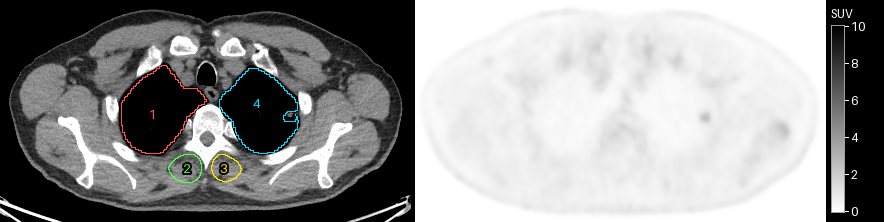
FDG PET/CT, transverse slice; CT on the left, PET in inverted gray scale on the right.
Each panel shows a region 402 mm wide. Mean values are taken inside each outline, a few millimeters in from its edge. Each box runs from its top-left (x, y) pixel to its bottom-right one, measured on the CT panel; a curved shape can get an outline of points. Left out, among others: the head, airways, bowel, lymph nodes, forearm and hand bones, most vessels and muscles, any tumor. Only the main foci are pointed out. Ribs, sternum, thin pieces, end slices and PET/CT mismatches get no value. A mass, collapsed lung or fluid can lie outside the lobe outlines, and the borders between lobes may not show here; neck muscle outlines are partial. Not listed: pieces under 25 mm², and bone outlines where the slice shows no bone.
The slice passes through the chest.
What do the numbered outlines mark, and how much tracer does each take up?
1: right upper lobe, SUVmean 0.3
2: right deep back muscles, SUVmean 0.7
3: left deep back muscles, SUVmean 0.8
4: left upper lobe, SUVmean 0.3
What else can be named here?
Left clavicle: (220, 37) to (245, 56); SUVmean 1.5
Right clavicle: (170, 36) to (196, 55); SUVmean 1.4
Left scapula: outline (337, 122) (350, 123) (351, 128) (334, 143) (327, 165) (331, 179) (329, 186) (320, 184) (319, 164) (314, 159) (298, 161) (275, 176) (295, 159) (323, 145); SUVmean 0.6
Right scapula: outline (61, 117) (75, 118) (86, 145) (96, 153) (115, 158) (135, 183) (120, 167) (107, 160) (94, 163) (89, 186) (78, 182) (85, 168) (84, 158) (73, 133) (59, 123); SUVmean 0.7
Vertebrae (parts of two levels): (196, 105) to (223, 118) and (183, 117) to (237, 164); SUVmean 1.1
Right ribs: (137, 50) to (160, 77) and (107, 99) to (118, 121) and (115, 144) to (138, 161)
Left ribs: (254, 45) to (276, 76) and (299, 94) to (310, 114) and (225, 123) to (234, 137) and (261, 149) to (292, 164)